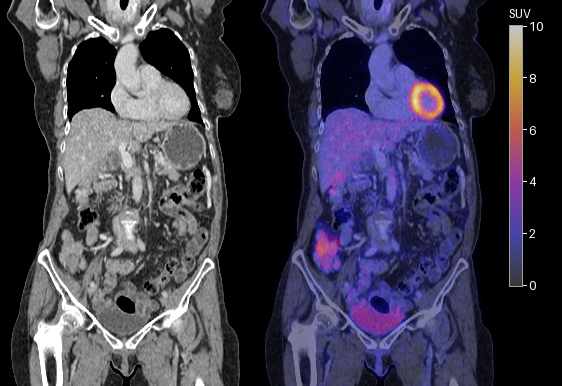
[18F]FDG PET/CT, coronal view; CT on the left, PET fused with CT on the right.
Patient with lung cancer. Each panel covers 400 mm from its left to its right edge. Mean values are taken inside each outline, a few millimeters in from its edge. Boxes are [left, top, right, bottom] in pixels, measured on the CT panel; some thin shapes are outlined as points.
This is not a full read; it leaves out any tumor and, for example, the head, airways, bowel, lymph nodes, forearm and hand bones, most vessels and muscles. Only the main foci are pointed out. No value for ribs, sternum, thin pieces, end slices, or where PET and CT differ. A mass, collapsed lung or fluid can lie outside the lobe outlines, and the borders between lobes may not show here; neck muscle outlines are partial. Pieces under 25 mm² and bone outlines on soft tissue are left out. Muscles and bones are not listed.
The plane lies in the front part of the trunk.
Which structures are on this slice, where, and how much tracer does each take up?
Urinary bladder [96, 304, 149, 334]: peak SUV 4.7 in this picture. Liver, [64, 109, 173, 192], SUVmean about 2.6 away from the focus. The left lower lobe is at [193, 120, 203, 125]. The right middle lobe is at [66, 81, 113, 115], SUVmean about 0.5, well below the liver. The left upper lobe is at outline 161,28 169,30 176,36 188,52 188,63 192,69 192,87 200,119 188,117 193,110 193,103 191,94 185,84 175,78 170,78 142,57 140,46 142,41 150,32 157,32, SUVmean about 0.5, well below the liver. Right upper lobe, [66, 37, 115, 81], SUVmean about 0.5, well below the liver. The pancreas is at [155, 150, 166, 171], SUVmean about 1.6, below the liver. The stomach is at [161, 122, 204, 170], SUVmean about 1.3, below the liver. Left thyroid lobe, [123, 0, 135, 21], SUVmean about 2.1, below the liver. The right thyroid lobe is at [112, 0, 124, 21]. The myocardium is at [151, 81, 190, 121], SUVmean about 5.8, well above the liver. Right atrium [109, 81, 135, 119]: SUVmean about 1.7, below the liver. Left ventricle [162, 88, 185, 115]: SUVmean about 4.3, above the liver. The right ventricle is at [133, 75, 162, 121], SUVmean about 2.0, below the liver. The aorta is at [114, 43, 140, 95] and [132, 172, 141, 192], SUVmean about 1.9, below the liver. Left common iliac artery: [137, 236, 144, 250]. The left external iliac artery is at [161, 290, 167, 297]. Right iliac artery: [111, 245, 122, 256] and [90, 281, 94, 286]. Left iliac vein: [128, 240, 137, 252]. Left external iliac vein: [160, 296, 167, 306]. Right external iliac vein: [87, 285, 96, 295]. The portal and splenic vein is at [118, 142, 133, 168], SUVmean about 1.9, below the liver. Pulmonary artery, [139, 64, 159, 78], SUVmean about 2.0, below the liver.
A focus of increased uptake lies in the liver, at [83, 174, 87, 179]; peak SUV 4.2 in this picture.
There is increased uptake outside the named organs at [61, 236, 85, 259] (peak SUV 5.7 in this picture).